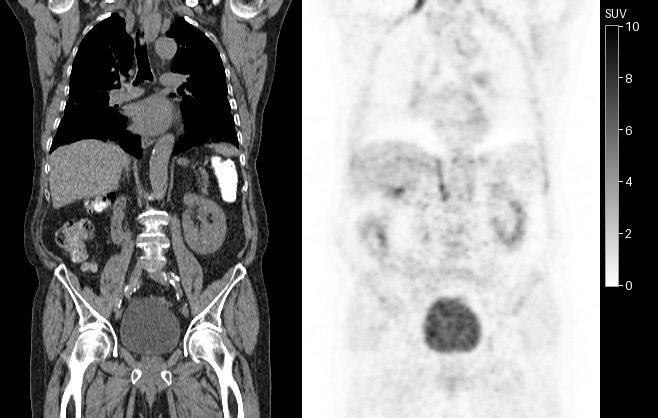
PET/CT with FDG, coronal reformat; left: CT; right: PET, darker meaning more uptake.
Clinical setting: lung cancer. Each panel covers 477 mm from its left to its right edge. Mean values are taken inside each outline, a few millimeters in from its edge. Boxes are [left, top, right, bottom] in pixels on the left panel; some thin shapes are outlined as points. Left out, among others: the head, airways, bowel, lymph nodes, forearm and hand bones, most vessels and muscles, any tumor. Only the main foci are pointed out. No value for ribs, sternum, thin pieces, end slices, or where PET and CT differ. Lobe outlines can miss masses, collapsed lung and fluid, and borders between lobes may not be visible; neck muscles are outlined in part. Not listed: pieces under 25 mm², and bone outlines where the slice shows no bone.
The plane lies in the middle of the trunk.
Right adrenal: [122, 167, 128, 179]. Bladder, [120, 304, 179, 353], SUV up to 8.6 here. The left kidney is at [182, 193, 225, 254]. Liver, [49, 141, 125, 207], mean SUV 2.0 away from the focus. The lower lobe of the left lung is at [173, 101, 237, 153], mean SUV 0.3. Lower lobe of the right lung, [51, 112, 141, 156], mean SUV 0.3. Middle lobe of the right lung [63, 99, 117, 123]: mean SUV 0.7. Upper lobe of the left lung, [166, 19, 227, 110], mean SUV 0.5. The upper lobe of the right lung is at [68, 13, 132, 100], mean SUV 0.5. Pancreas: [201, 169, 207, 192]. The spleen is at [208, 144, 233, 155], mean SUV 1.1. Stomach with its contents: [177, 157, 186, 164]. The left lobe of the thyroid is at [156, 15, 159, 21]. Left atrium, [129, 96, 171, 132], mean SUV 1.4. Aorta [149, 133, 174, 196] and [154, 37, 175, 57]: mean SUV 1.8. The left iliac artery is at [163, 272, 178, 284]. The right iliac artery is at outline 135,281 139,281 137,288 130,293 124,293 120,305 114,310 116,298 126,285 130,285. Left iliac vein: [149, 270, 168, 284] and [181, 304, 188, 316]. Right common iliac vein: [129, 264, 141, 284]. The right iliac vein is at [115, 309, 121, 320]. IVC at [124, 156, 128, 168]. Pulmonary artery [112, 88, 141, 102] and [161, 73, 179, 85]: mean SUV 1.9. The left gluteus medius is at [236, 277, 255, 338], mean SUV 0.9. The right gluteus medius is at [42, 281, 61, 348], mean SUV 0.9. Left gluteus minimus, [222, 289, 237, 340], mean SUV 0.8. The right gluteus minimus is at [62, 287, 75, 340], mean SUV 1.0. Left iliopsoas muscle, outline 176,223 183,245 193,255 199,266 202,291 205,291 206,287 221,276 227,268 232,268 227,284 195,314 191,312 191,306 182,286 178,269 175,250, mean SUV 1.0. The right iliopsoas muscle is at outline 126,238 128,240 127,265 125,266 120,290 113,300 107,316 101,316 76,290 70,277 75,277 82,287 87,287 93,292 99,292 102,272 107,262 118,252, mean SUV 1.4. Left iliac bone and acetabulum outline 238,262 243,266 245,273 242,278 233,283 222,302 221,310 219,311 219,327 221,331 217,333 202,331 194,337 190,343 190,351 187,351 186,355 184,355 184,337 189,324 228,284 233,275 234,266: mean SUV 1.1. Left ischiopubic ramus [161, 369, 171, 385]: mean SUV 1.3. The right iliac bone and acetabulum are at outline 59,264 64,264 69,282 81,297 101,317 109,322 115,336 116,355 112,353 114,350 112,345 110,344 109,346 103,336 95,335 94,333 81,335 79,331 81,327 79,325 79,313 75,302 70,292 65,288 64,283 54,273, mean SUV 1.2. Right ischiopubic ramus, [131, 369, 141, 383], mean SUV 1.4. Left clavicle at [186, 0, 196, 6]. Right clavicle: [105, 0, 113, 3]. Left femur [189, 330, 243, 417]: mean SUV 0.6. Right femur, [60, 330, 109, 417], mean SUV 0.7. Left humerus [230, 0, 261, 18]: mean SUV 0.4. The right humerus is at [49, 0, 72, 12], mean SUV 0.3. The left scapula is at [214, 0, 216, 3]. The vertebrae (parts of three levels) are at [139, 208, 166, 216] and [140, 219, 166, 235] and [137, 242, 168, 260], mean SUV 2.9. Right ribs at [96, 13, 110, 20] and [82, 26, 92, 33] and [72, 47, 77, 55] and [67, 66, 70, 76] and [65, 86, 68, 95] and [60, 101, 64, 110] and [53, 118, 59, 128] and [46, 139, 52, 149] and [45, 163, 48, 171]. The left ribs are at [185, 17, 197, 25] and [206, 34, 215, 40] and [220, 54, 224, 61] and [225, 69, 228, 78] and [227, 84, 231, 95] and [230, 99, 235, 108] and [234, 114, 238, 125] and [238, 131, 241, 141] and [241, 154, 243, 164] and [243, 182, 246, 190].
Increased uptake in or close to the left kidney lies at [209, 234, 213, 241], [214, 208, 218, 213] and [214, 227, 218, 233]; highest among them: SUV up to 5.0 here.
There is a focus of increased uptake in the lower neck, right of the midline, next to the upper lobe of the right lung and a right rib (SUV up to 7.5 here), at [107, 0, 123, 12]. A focus of increased uptake lies in the liver, at [89, 187, 102, 196]; SUV up to 6.6 here. There is a focus of increased uptake in the lower chest or upper abdomen, right of the midline (SUV up to 4.3 here), at [136, 171, 139, 175]. A focus of increased uptake lies in the lower chest or upper abdomen, right of the midline, at [134, 159, 137, 168]; SUV up to 4.2 here.
There is increased uptake outside the named organs at [75, 232, 83, 245] (SUV up to 5.7 here). Uptake is also increased at [137, 182, 146, 200] (SUV up to 6.5 here).